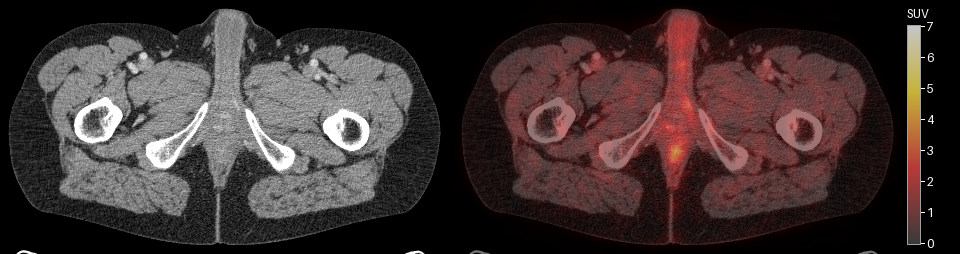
FDG PET/CT, axial view; CT on the left, PET fused with CT on the right.
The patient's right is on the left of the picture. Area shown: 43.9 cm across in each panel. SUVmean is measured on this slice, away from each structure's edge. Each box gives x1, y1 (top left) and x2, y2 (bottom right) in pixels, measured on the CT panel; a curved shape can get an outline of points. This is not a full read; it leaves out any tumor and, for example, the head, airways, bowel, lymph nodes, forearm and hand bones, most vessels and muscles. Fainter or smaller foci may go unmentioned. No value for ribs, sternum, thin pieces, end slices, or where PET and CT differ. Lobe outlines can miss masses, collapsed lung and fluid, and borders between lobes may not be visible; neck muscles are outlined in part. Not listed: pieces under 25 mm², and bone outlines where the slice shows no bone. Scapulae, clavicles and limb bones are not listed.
Pelvic level.
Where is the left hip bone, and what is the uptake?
Outline 245,106 271,140 294,151 295,158 290,167 278,170 268,161 245,118; SUVmean 1.1.
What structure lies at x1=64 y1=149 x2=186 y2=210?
Right gluteus maximus, SUVmean 0.6.
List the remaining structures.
Left iliopsoas: x1=330 y1=94 x2=335 y2=101
Left gluteus maximus: x1=251 y1=162 x2=375 y2=216; SUVmean 0.7
Right hip bone: outline 205,102 207,108 203,119 174,162 166,168 153,165 145,153 147,143 167,139 186,128; SUVmean 1.0
Right iliopsoas: x1=105 y1=79 x2=124 y2=101; SUVmean 0.9